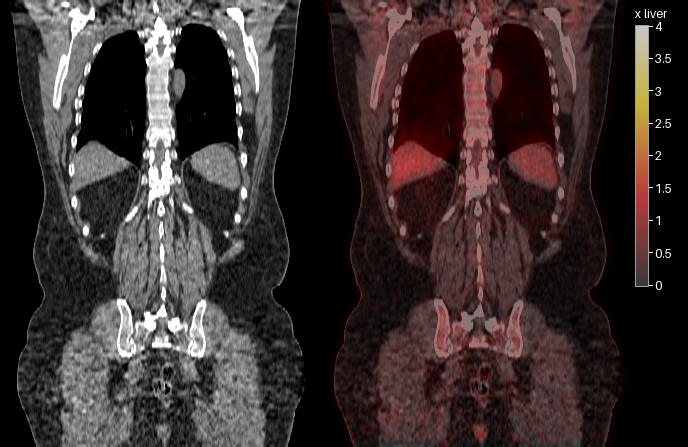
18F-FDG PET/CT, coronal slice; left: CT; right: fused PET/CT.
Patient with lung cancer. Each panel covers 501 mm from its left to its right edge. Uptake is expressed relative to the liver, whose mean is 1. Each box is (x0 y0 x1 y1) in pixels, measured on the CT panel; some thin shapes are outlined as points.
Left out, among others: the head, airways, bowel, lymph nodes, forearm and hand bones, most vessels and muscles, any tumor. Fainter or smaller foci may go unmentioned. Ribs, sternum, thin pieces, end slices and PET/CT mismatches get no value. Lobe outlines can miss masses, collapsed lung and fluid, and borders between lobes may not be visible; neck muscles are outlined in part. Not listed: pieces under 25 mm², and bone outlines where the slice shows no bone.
The plane lies in the back part of the trunk.
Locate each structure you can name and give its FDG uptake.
| Structure | Location | Uptake |
|---|---|---|
| liver | (71 144 129 190) | here 1.1 times the whole liver's mean |
| left lower lobe | (174 44 236 158) | mean uptake 0.3 times the liver's |
| right lower lobe | (77 66 146 165) | mean uptake 0.4 times the liver's |
| left upper lobe | (181 25 226 62) | mean uptake 0.3 times the liver's |
| right upper lobe | (90 31 144 80) | mean uptake 0.3 times the liver's |
| spleen | (191 144 240 190) | mean uptake 0.7 times the liver's |
| aorta | (174 69 184 99) | - |
| left deep back muscles | (165 206 204 312) and (160 0 178 24) | mean uptake 0.3 times the liver's |
| right deep back muscles | (120 219 160 315) and (134 0 154 27) and (144 209 152 215) | mean uptake 0.3 times the liver's |
| left gluteus maximus | (196 331 262 446) | mean uptake 0.3 times the liver's |
| right gluteus maximus | (61 328 128 446) | mean uptake 0.3 times the liver's |
| left gluteus medius | (205 303 228 346) | mean uptake 0.2 times the liver's |
| right gluteus medius | (92 300 119 349) | mean uptake 0.3 times the liver's |
| left ilium | (190 300 205 355) | mean uptake 0.6 times the liver's |
| right ilium | (117 300 132 355) | mean uptake 0.7 times the liver's |
| sacrum | (132 316 155 352) and (168 322 191 352) and (152 334 171 346) | mean uptake 0.5 times the liver's |
| right humerus | (61 0 69 8) | - |
| left scapula | outline 237,3 239,3 243,16 245,33 250,34 253,41 253,49 256,53 258,69 257,90 254,72 246,58 242,31 237,22 227,12 228,6 236,6 | mean uptake 0.4 times the liver's |
| right scapula | outline 73,6 77,6 84,16 88,16 90,9 93,9 94,18 93,21 86,21 82,30 78,30 73,38 67,71 61,84 60,102 58,108 56,108 54,105 55,81 61,56 63,53 68,52 70,46 72,34 71,19 68,13 | mean uptake 0.4 times the liver's |
| vertebrae (parts of 17 levels) | (154 3 157 12) and (154 19 165 30) and (145 31 173 43) and (150 44 171 62) and (147 63 168 80) and (147 81 168 96) and (147 97 170 115) and (149 116 171 130) and (149 131 170 146) and (150 150 153 165) and (163 150 170 165) and (149 169 173 196) and (148 194 151 205) and (169 197 172 205) and (158 200 164 215) and (159 222 162 237) and (160 244 163 262) and (161 266 165 283) and (161 288 165 299) and (147 306 165 321) and (172 319 176 321) | mean uptake 0.8 times the liver's |
| right ribs | (139 31 143 40) and (93 41 100 55) and (145 44 151 52) and (147 59 148 65) and (84 63 89 74) and (78 88 83 99) and (76 100 80 108) and (76 113 80 124) and (147 134 148 140) and (72 138 75 146) and (144 150 148 158) and (69 163 73 177) and (141 175 146 183) and (73 197 76 205) and (128 206 137 218) and (83 225 87 237) | - |
| left ribs | (175 28 180 33) and (218 31 226 40) and (170 47 174 52) and (228 50 234 58) and (232 69 237 77) and (235 84 239 96) and (236 103 241 115) and (237 125 242 140) and (172 131 173 140) and (172 150 176 158) and (241 153 246 168) and (174 175 179 183) and (242 188 246 199) and (183 203 190 212) and (235 213 239 221) and (225 231 228 237) | - |